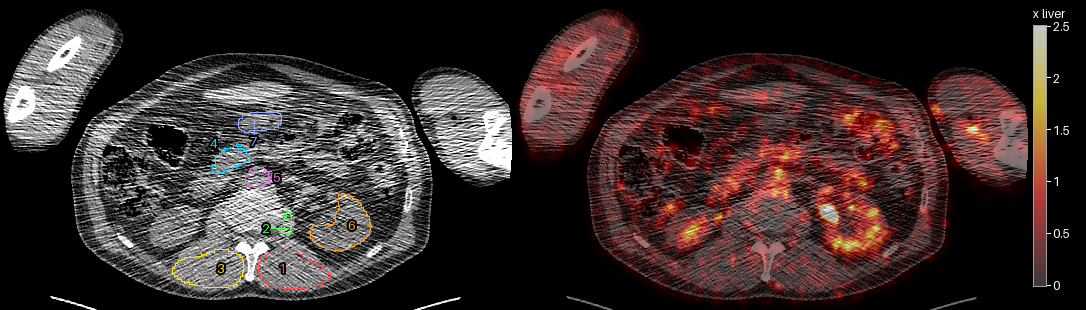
PET/CT with FDG, axial slice; CT on the left, PET fused with CT on the right.
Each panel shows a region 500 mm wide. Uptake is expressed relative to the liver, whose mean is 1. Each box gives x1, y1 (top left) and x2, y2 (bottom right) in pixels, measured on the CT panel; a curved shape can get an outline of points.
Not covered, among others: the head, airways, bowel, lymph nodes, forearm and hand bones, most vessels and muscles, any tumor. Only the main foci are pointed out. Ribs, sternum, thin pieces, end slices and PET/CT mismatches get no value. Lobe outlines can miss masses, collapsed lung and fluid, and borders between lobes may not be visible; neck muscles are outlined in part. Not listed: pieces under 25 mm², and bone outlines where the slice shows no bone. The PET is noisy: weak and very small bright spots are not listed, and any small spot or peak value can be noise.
Abdominal level.
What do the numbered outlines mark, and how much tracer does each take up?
1: left deep back muscles, mean uptake 0.2 times the liver's
2: left psoas
3: right deep back muscles, mean uptake 0.2 times the liver's
4: pancreas, mean uptake 0.5 times the liver's
5: aorta, mean uptake 1.1 times the liver's
6: left kidney, mean uptake 1.0 times the liver's
7: stomach, mean uptake 0.1 times the liver's
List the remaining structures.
Right kidney: x1=149 y1=205 x2=198 y2=249
Liver: x1=202 y1=81 x2=292 y2=106
Inferior vena cava: x1=221 y1=174 x2=232 y2=183
Right psoas: x1=208 y1=206 x2=222 y2=238; mean uptake 0.1 times the liver's
Left humerus: x1=478 y1=125 x2=511 y2=166; mean uptake 0.2 times the liver's
Vertebra: x1=237 y1=242 x2=267 y2=279; mean uptake 0.3 times the liver's
Right rib: x1=118 y1=236 x2=133 y2=247
Left ribs: x1=403 y1=143 x2=407 y2=151 and x1=405 y1=191 x2=411 y2=211 and x1=368 y1=246 x2=380 y2=256
On PET there is increased uptake at x1=304 y1=204 x2=321 y2=222 and x1=330 y1=243 x2=339 y2=249, in or next to the left kidney (highest among them: peak above 2.5 times the liver's mean, the top of the scale).